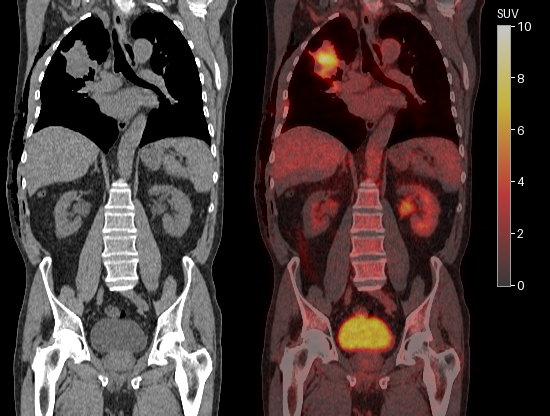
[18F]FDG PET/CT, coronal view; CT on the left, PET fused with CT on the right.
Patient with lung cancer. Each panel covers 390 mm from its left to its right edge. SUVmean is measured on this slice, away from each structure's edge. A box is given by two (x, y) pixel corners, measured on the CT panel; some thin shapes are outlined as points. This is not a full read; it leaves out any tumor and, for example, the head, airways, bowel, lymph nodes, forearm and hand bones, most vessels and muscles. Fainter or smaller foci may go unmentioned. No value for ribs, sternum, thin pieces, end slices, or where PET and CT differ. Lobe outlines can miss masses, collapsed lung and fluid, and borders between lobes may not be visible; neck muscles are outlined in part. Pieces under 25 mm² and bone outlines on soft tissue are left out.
The plane lies in the middle of the trunk.
Anatomy and uptake:
- Right adrenal gland: (91, 159)-(98, 173)
- Urinary bladder: (91, 320)-(145, 349); peak SUV 7.7 in this picture
- Left kidney: (147, 184)-(190, 235); SUVmean 3.0
- Right kidney: (54, 189)-(80, 237)
- Liver: (26, 127)-(98, 196); SUVmean 2.1
- Left lower lobe: (139, 82)-(209, 145); SUVmean 0.6
- Right lower lobe: (35, 101)-(117, 151); SUVmean 0.4
- Right middle lobe: (39, 81)-(92, 119); SUVmean 0.6
- Left upper lobe: (131, 13)-(199, 85); SUVmean 0.5
- Right upper lobe: (58, 17)-(108, 63) and (42, 52)-(71, 83) and (87, 75)-(92, 78); SUVmean 0.6
- Spleen: (154, 139)-(211, 192); SUVmean 1.8
- Stomach: (141, 144)-(162, 168); SUVmean 1.4
- Left atrium: (102, 90)-(136, 117); SUVmean 1.9
- Aorta: (117, 112)-(146, 175) and (133, 39)-(152, 63); SUVmean 1.8
- Left iliac vein: (123, 289)-(148, 310); SUVmean 1.7
- Right iliac vein: (97, 287)-(102, 297)
- Pulmonary artery: (93, 73)-(119, 91) and (144, 71)-(165, 91); SUVmean 1.9
- Left gluteus medius: (190, 268)-(212, 344); SUVmean 0.8
- Right gluteus medius: (22, 272)-(42, 349); SUVmean 0.7
- Left gluteus minimus: (181, 298)-(194, 346); SUVmean 0.9
- Right gluteus minimus: (37, 294)-(52, 344); SUVmean 0.7
- Left psoas: (135, 202)-(159, 288); SUVmean 0.9
- Left iliopsoas: (156, 275)-(178, 312); SUVmean 0.7
- Right iliopsoas: outline (97, 212) (101, 214) (102, 223) (100, 229) (100, 269) (94, 288) (84, 300) (80, 312) (74, 312) (66, 304) (62, 303) (57, 296) (62, 287) (76, 289) (76, 277) (78, 276) (78, 266) (83, 254) (83, 247); SUVmean 0.8
- Left ilium and acetabulum: outline (185, 255) (192, 260) (192, 269) (190, 270) (189, 286) (180, 309) (179, 327) (183, 338) (179, 342) (171, 340) (162, 347) (161, 351) (165, 356) (166, 363) (147, 364) (154, 344) (158, 317) (179, 297) (186, 286) (187, 275) (182, 259); SUVmean 1.4
- Left inferior pubic (ischiopubic) ramus: (131, 377)-(141, 389)
- Right ilium and acetabulum: outline (43, 257) (50, 257) (47, 280) (53, 295) (80, 319) (83, 340) (89, 354) (88, 361) (85, 359) (78, 361) (76, 359) (79, 350) (73, 340) (64, 336) (56, 338) (53, 334) (55, 325) (53, 309) (50, 298) (46, 293) (45, 283) (39, 267); SUVmean 1.4
- Right inferior pubic (ischiopubic) ramus: (98, 375)-(107, 385)
- Sacrum: (109, 285)-(132, 291)
- Left clavicle: (162, 0)-(167, 1)
- Left femur: (159, 337)-(211, 415); SUVmean 0.9
- Right femur: (32, 334)-(80, 415); SUVmean 0.8
- Left humerus: (187, 0)-(211, 6); SUVmean 0.6
- Left scapula: (190, 7)-(205, 18) and (215, 62)-(219, 87); SUVmean 1.0
- Vertebrae (parts of 7 levels): (115, 0)-(120, 1) and (118, 2)-(130, 12) and (113, 178)-(126, 185) and (105, 189)-(133, 209) and (102, 212)-(135, 231) and (102, 236)-(137, 256) and (104, 259)-(137, 280); SUVmean 2.4
- Right ribs: (81, 13)-(90, 20) and (64, 28)-(70, 33) and (53, 41)-(59, 50) and (46, 56)-(49, 65) and (39, 71)-(42, 81) and (35, 90)-(39, 98) and (35, 107)-(39, 117) and (27, 124)-(33, 136) and (21, 150)-(25, 162) and (22, 178)-(25, 186)
- Left ribs: (147, 4)-(161, 10) and (174, 21)-(182, 29) and (188, 41)-(192, 48) and (194, 58)-(199, 66) and (199, 73)-(203, 83) and (202, 92)-(206, 100) and (203, 107)-(208, 117) and (207, 124)-(212, 136) and (211, 144)-(214, 155) and (213, 171)-(216, 183) and (209, 202)-(212, 211)
On PET there is increased uptake at (152, 201)-(164, 214), (171, 223)-(178, 228) and (177, 197)-(179, 201), in or next to the left kidney (highest among them: peak SUV 5.6 in this picture).
An area of increased uptake lies in the chest, right of the midline, next to the right upper lobe, covering (62, 45)-(92, 91); peak SUV 9.0 in this picture. A focus of increased uptake lies in the chest, right of the midline, next to the right middle lobe and a right rib, at (36, 103)-(38, 106); peak SUV 2.9 in this picture.